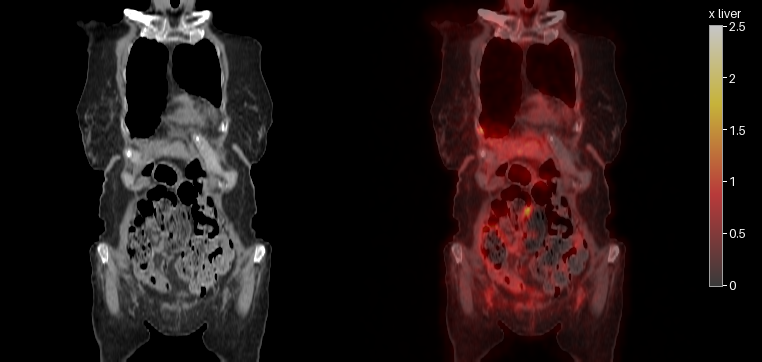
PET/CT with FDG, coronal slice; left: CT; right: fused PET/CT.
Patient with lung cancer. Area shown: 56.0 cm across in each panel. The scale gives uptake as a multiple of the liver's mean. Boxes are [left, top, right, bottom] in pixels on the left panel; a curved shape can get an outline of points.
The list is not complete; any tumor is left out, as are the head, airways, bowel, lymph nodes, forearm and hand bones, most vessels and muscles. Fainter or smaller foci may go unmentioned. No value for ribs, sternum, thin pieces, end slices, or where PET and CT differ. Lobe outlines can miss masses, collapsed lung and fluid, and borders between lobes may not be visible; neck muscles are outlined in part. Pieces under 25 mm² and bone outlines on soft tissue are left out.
The plane lies in the front part of the trunk.
The liver is at [158, 140, 189, 158]. Lower lobe of the right lung: [139, 112, 142, 118]. Middle lobe of the right lung, [126, 87, 164, 136], about 0.3 x liver. Upper lobe of the left lung, [173, 41, 219, 105], about 0.2 x liver. Upper lobe of the right lung, [127, 37, 167, 93], about 0.2 x liver. Stomach with its contents: outline 158,165 167,165 168,169 172,169 176,178 189,181 189,186 182,186 178,196 174,183 166,183 165,180 159,180 158,177 154,177 154,172. Right lobe of the thyroid at [165, 0, 168, 5]. Right ventricle: [174, 94, 205, 124]. Left external iliac or femoral artery: [223, 290, 227, 302]. Left iliopsoas muscle at [242, 271, 247, 283]. Left iliac bone: [254, 247, 264, 261]. Right iliac bone at [98, 243, 107, 261]. Left clavicle: [182, 12, 208, 30]. The right clavicle is at [125, 9, 164, 33], about 0.4 x liver. Sternum: [160, 28, 191, 40]. Right rib at [126, 150, 129, 155]. Left ribs at [216, 50, 219, 55] and [223, 122, 227, 130].